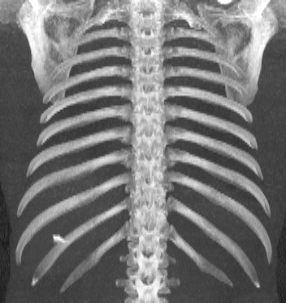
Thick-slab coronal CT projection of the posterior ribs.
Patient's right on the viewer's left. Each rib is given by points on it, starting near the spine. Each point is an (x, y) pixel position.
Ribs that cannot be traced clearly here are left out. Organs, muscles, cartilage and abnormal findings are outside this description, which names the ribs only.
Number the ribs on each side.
Right 1st rib: (117, 8) (97, 13)
Right 2nd rib: (117, 17)
Right 3rd rib: (117, 33) (97, 34)
Right 4th rib: (118, 51) (97, 55) (76, 61)
Right 5th rib: (118, 70) (97, 73) (76, 79)
Right 6th rib: (118, 90) (97, 93) (76, 98)
Right 7th rib: (118, 111) (97, 114) (77, 121)
Right 8th rib: (119, 133) (98, 138) (77, 145)
Right 9th rib: (119, 157) (98, 162) (77, 172)
Right 10th rib: (119, 180) (98, 190) (78, 200)
Right 11th rib: (119, 207) (99, 219) (77, 232)
Right 12th rib: (119, 235) (97, 253) (76, 274)
Left 1st rib: (176, 7)
Left 2nd rib: (176, 17)
Left 3rd rib: (176, 33)
Left 4th rib: (176, 51) (197, 53) (217, 59)
Left 5th rib: (176, 70) (197, 72) (218, 77)
Left 6th rib: (176, 90) (197, 93) (218, 100)
Left 7th rib: (176, 111) (197, 116) (219, 123)
Left 8th rib: (177, 133) (198, 139) (219, 147)
Left 9th rib: (177, 156) (198, 160) (219, 172)
Left 10th rib: (177, 177) (198, 187) (219, 198)
Left 11th rib: (178, 206) (198, 220) (219, 236)
Left 12th rib: (177, 239) (197, 259) (218, 273)